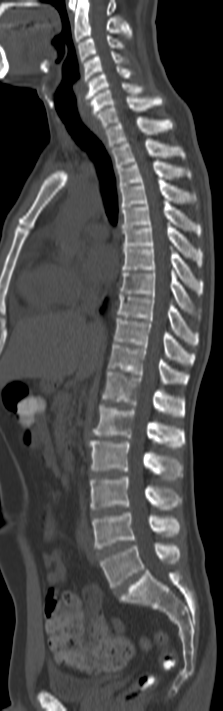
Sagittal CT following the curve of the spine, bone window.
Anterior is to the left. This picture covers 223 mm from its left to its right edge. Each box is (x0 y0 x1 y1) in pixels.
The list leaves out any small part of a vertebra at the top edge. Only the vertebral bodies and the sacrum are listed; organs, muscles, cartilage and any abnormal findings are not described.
Vertebral bodies, top to bottom:
- C2: (75 0 90 41) (cut by the top edge)
- C3: (78 41 94 56)
- C4: (84 60 100 75)
- C5: (88 77 107 93)
- C6: (91 93 111 109)
- C7: (100 109 116 124)
- T1: (108 126 123 143)
- T2: (113 146 131 164)
- T3: (119 168 140 185)
- T4: (121 186 145 206)
- T5: (124 207 148 227)
- T6: (124 228 151 245)
- T7: (124 249 154 269)
- T8: (123 276 154 293)
- T9: (120 298 153 319)
- T10: (114 321 150 344)
- T11: (110 345 143 371)
- T12: (104 372 137 402)
- L1: (96 408 133 434)
- L2: (91 441 128 470)
- L3: (91 477 128 508)
- L4: (93 513 133 546)
- L5: (102 549 142 584)
- Sacrum and coccyx: (120 570 195 695)